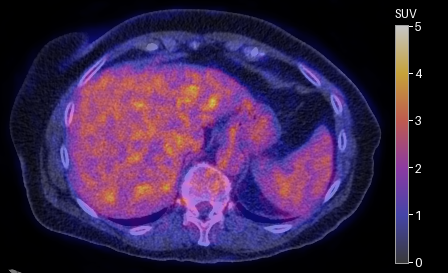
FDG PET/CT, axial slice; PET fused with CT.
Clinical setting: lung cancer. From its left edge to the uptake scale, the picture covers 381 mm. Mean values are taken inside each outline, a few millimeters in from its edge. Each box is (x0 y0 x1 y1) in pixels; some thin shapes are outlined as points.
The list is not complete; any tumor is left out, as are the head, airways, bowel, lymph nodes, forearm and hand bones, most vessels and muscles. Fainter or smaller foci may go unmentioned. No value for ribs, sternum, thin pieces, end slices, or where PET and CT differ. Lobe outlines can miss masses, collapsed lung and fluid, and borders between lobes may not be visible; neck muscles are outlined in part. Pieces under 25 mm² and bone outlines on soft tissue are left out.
Level of the lung bases and upper abdomen.
Liver (69 62 252 218): mean SUV 2.5. Lower lobe of the left lung at (238 205 266 221). Lower lobe of the right lung: (119 211 163 224). Spleen (253 125 332 213): mean SUV 2.3, similar to the liver. The stomach with its contents is at (221 100 280 151), mean SUV 2.2, similar to the liver. The aorta is at (215 146 245 174), mean SUV 2.3, similar to the liver. IVC at (181 138 195 151). The left paraspinal muscles are at (210 222 268 248), mean SUV 0.9. Right paraspinal muscles (144 220 197 245): mean SUV 1.0. Vertebrae (parts of two levels) (181 163 229 227) and outline 187,217 200,220 203,223 213,219 220,219 213,222 208,229 206,234 208,244 204,245 198,242 201,236 200,228 194,222 187,222: mean SUV 2.2. Right ribs at (79 55 106 84) and (66 102 74 124) and (61 145 68 167) and (76 199 95 216) and (129 226 149 234). Left ribs at (298 63 319 84) and (330 94 342 113) and (340 129 345 148) and (326 180 339 199) and (228 202 232 209) and (266 224 291 232).